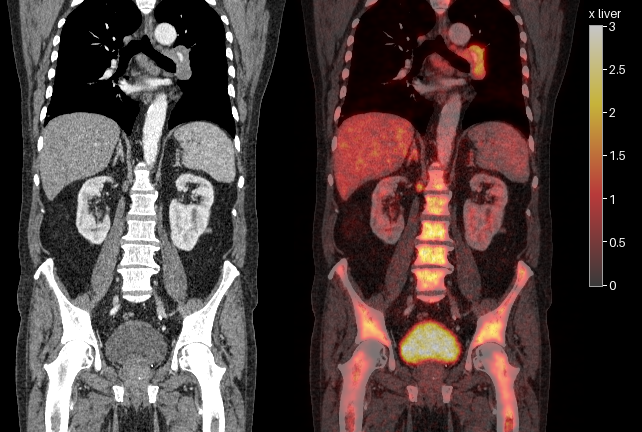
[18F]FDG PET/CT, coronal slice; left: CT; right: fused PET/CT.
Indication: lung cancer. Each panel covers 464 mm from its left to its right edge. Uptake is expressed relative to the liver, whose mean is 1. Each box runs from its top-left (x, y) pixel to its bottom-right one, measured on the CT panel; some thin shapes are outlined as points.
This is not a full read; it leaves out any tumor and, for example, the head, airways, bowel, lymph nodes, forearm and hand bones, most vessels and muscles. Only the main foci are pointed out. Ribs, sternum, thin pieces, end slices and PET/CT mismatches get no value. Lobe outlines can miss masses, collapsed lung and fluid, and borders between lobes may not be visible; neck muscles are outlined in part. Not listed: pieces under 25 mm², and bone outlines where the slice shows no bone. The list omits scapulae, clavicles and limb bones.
The plane lies in the back part of the trunk.
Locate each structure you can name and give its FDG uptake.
Left adrenal gland: (173, 149) to (180, 166). Right adrenal gland at (112, 139) to (123, 164). Left kidney (169, 173) to (213, 250): mean uptake 0.6 times the liver's. Right kidney, (76, 176) to (111, 243), mean uptake 0.6 times the liver's. Liver, (39, 112) to (119, 199), here 1.0 times the whole liver's mean. Left lower lobe, (168, 70) to (234, 136), mean uptake 0.1 times the liver's. The right lower lobe is at (44, 56) to (137, 133), mean uptake 0.1 times the liver's. Left upper lobe (155, 0) to (226, 82): mean uptake 0.1 times the liver's. Right upper lobe, (57, 0) to (140, 63), mean uptake 0.1 times the liver's. Spleen (173, 120) to (235, 181): mean uptake 0.5 times the liver's. The left atrium is at (147, 81) to (153, 86). Aorta (142, 94) to (166, 164) and (155, 23) to (175, 44): mean uptake 0.4 times the liver's. Left iliac or femoral vein at (153, 291) to (163, 309). The right iliac or femoral vein is at (112, 295) to (116, 299). The pulmonary artery is at (168, 51) to (191, 76), mean uptake 1.6 times the liver's. Left gluteus medius (222, 281) to (242, 355): mean uptake 0.2 times the liver's. Right gluteus medius (28, 278) to (48, 364): mean uptake 0.2 times the liver's. The left gluteus minimus is at (212, 310) to (226, 357), mean uptake 0.2 times the liver's. The right gluteus minimus is at (44, 297) to (62, 355), mean uptake 0.2 times the liver's. Left iliopsoas outline (159, 222) (163, 225) (166, 239) (174, 249) (182, 268) (185, 282) (185, 299) (204, 297) (214, 285) (217, 285) (210, 301) (187, 316) (180, 314) (178, 303) (173, 299) (161, 280): mean uptake 0.2 times the liver's. Right iliopsoas, outline (119, 205) (121, 208) (122, 232) (116, 264) (114, 265) (114, 274) (102, 295) (95, 300) (91, 309) (87, 311) (73, 304) (65, 297) (63, 290) (72, 298) (91, 291) (91, 281) (96, 261) (100, 256) (101, 247) (112, 226) (112, 221), mean uptake 0.3 times the liver's. Left hip bone outline (225, 260) (236, 268) (238, 274) (222, 295) (215, 309) (210, 328) (210, 345) (206, 348) (192, 344) (180, 351) (177, 354) (177, 367) (173, 370) (171, 367) (173, 351) (182, 330) (183, 321) (185, 317) (197, 312) (211, 301) (223, 279) (223, 264) and (147, 384) to (158, 402): mean uptake 1.2 times the liver's. Right hip bone outline (48, 258) (52, 260) (53, 278) (64, 297) (88, 315) (95, 344) (97, 345) (97, 353) (99, 354) (99, 369) (96, 369) (95, 358) (93, 355) (92, 359) (86, 347) (81, 344) (65, 344) (61, 340) (63, 318) (56, 295) (42, 272) (36, 278) (34, 276) (37, 268) and (112, 386) to (123, 400): mean uptake 1.1 times the liver's. The sacrum is at (123, 295) to (148, 301). Vertebrae (parts of 7 levels) (136, 0) to (154, 7) and (141, 9) to (149, 12) and (131, 170) to (151, 189) and (129, 192) to (157, 213) and (122, 220) to (158, 241) and (120, 244) to (158, 267) and (118, 268) to (156, 289): mean uptake 1.8 times the liver's. The right ribs are at (71, 0) to (81, 5) and (58, 19) to (64, 26) and (53, 36) to (58, 45) and (51, 51) to (56, 61) and (48, 68) to (53, 78) and (46, 86) to (52, 97) and (40, 107) to (46, 121) and (37, 137) to (41, 149) and (34, 174) to (37, 184). Left ribs at (206, 0) to (215, 3) and (220, 16) to (227, 23) and (227, 32) to (231, 41) and (227, 47) to (231, 59) and (228, 66) to (234, 76) and (228, 84) to (233, 96) and (232, 106) to (238, 119) and (235, 135) to (238, 149) and (239, 177) to (242, 186) and (233, 210) to (235, 214).
Focal uptake in the chest, left of the midline, next to the left upper lobe and the pulmonary artery, at (176, 45) to (189, 53): peak uptake 1.8 times the liver's mean.
There is increased uptake at (107, 324) to (163, 360) (peak above 3 times the liver's mean, the top of the scale).